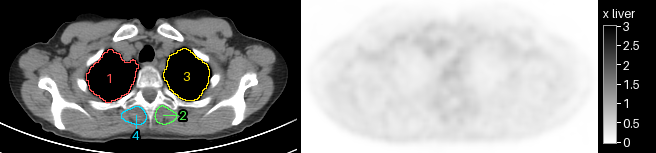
[18F]FDG PET/CT, axial view; CT on the left, PET in inverted gray scale on the right.
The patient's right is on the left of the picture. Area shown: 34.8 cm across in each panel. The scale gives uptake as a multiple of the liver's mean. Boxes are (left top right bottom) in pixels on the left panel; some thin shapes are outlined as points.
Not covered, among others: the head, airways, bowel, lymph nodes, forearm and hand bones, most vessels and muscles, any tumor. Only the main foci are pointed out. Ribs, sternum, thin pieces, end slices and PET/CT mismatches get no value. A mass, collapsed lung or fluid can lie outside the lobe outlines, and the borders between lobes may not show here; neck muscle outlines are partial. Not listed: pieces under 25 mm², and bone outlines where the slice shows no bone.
Level of the thoracic inlet.
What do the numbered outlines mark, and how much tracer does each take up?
1: upper lobe of the right lung, about 0.2 x liver
2: left paraspinal muscles, about 0.5 x liver
3: upper lobe of the left lung, about 0.2 x liver
4: right paraspinal muscles, about 0.4 x liver
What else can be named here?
Left clavicle: (159 25 183 40)
Right clavicle: (113 25 136 41)
Left scapula: outline 246,73 253,73 257,82 244,91 243,118 238,123 233,123 235,111 230,105 220,105 212,109 235,93; about 0.3 x liver
Right scapula: outline 45,76 54,81 67,101 82,109 66,106 60,113 63,128 57,127 54,122 52,95 39,86 40,79; about 0.3 x liver
Vertebrae (parts of two levels): (137 67 161 87) and outline 159,91 174,103 176,106 174,109 161,103 149,118 147,111 140,104 128,108 123,106 139,92 143,100 151,104; about 0.6 x liver
Right ribs: (88 50 102 66) and (79 80 86 90) and outline 134,88 135,92 126,99 122,105 101,109 95,107 90,102 111,103 120,100
Left ribs: (194 49 208 61) and (210 75 218 86) and outline 165,85 180,101 195,102 207,98 209,100 197,107 176,104 163,92